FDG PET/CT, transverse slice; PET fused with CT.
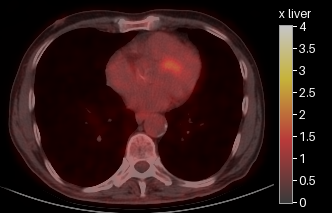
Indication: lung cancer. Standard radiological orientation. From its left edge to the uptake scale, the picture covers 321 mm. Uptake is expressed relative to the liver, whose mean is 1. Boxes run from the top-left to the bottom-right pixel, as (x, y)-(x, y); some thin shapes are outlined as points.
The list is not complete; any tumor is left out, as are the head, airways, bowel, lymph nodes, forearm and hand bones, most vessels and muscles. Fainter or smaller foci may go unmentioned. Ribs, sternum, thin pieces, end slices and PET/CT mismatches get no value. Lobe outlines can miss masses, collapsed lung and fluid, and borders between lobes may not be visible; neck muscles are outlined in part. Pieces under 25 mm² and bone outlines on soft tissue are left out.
The slice passes through the chest.
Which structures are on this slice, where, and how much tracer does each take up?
Left lower lobe, (159, 82)-(241, 180), mean uptake 0.3 times the liver's. Right lower lobe, (35, 82)-(136, 186), mean uptake 0.3 times the liver's. The right middle lobe is at (35, 28)-(135, 91), mean uptake 0.2 times the liver's. The left upper lobe is at (189, 30)-(241, 93), mean uptake 0.2 times the liver's. Myocardium: (159, 49)-(201, 97). Left atrium (129, 80)-(174, 110): mean uptake 0.8 times the liver's. Right atrium, (105, 50)-(135, 95), mean uptake 0.8 times the liver's. Left ventricle, (154, 61)-(191, 91), mean uptake 1.0 times the liver's. Right ventricle, (133, 33)-(181, 60), mean uptake 0.7 times the liver's. The aorta is at (144, 114)-(166, 136) and (139, 69)-(145, 76), mean uptake 0.8 times the liver's. Left deep back muscles (147, 180)-(177, 194): mean uptake 0.4 times the liver's. The right deep back muscles are at (113, 180)-(138, 196), mean uptake 0.4 times the liver's. Sternum at (122, 18)-(150, 31). Vertebrae (parts of two levels), (116, 134)-(170, 186) and (139, 181)-(144, 194), mean uptake 0.8 times the liver's. Right ribs: (33, 41)-(49, 66) and (29, 90)-(33, 110) and (34, 124)-(40, 146) and outline (124, 158) (127, 167) (113, 185) (95, 191) (83, 190) (97, 186) (110, 178) (121, 166) and (45, 161)-(62, 183). Left ribs at (207, 28)-(226, 40) and (240, 61)-(246, 79) and (242, 97)-(247, 114) and (232, 134)-(240, 155) and (155, 158)-(172, 180) and (179, 177)-(214, 186).